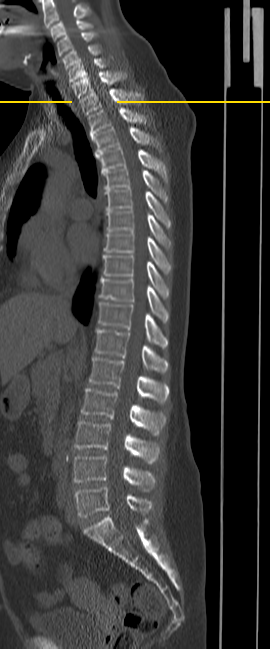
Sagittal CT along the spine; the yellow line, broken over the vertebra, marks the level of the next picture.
Level: T1.
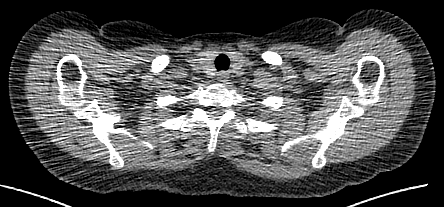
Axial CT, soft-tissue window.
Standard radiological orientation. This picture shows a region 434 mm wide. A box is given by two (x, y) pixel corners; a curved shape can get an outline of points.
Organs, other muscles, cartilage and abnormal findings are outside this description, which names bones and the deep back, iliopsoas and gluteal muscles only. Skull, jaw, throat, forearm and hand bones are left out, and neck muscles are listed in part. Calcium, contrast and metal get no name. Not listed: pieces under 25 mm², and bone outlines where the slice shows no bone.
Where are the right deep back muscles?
At (183, 123)-(208, 150).
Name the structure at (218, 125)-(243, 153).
Left deep back muscles.
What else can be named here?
Part of T2: (181, 109)-(205, 130) and (235, 121)-(246, 131)
Left 2nd rib: (246, 119)-(274, 131)
Left humerus: (352, 55)-(383, 108)
Left clavicle: (262, 51)-(281, 65)
Left 1st rib: (258, 97)-(282, 108) and (236, 95)-(243, 101)
Right 1st rib: (156, 95)-(182, 107) and (187, 90)-(198, 98)
Left scapula: outline (344, 96) (351, 97) (364, 111) (346, 122) (343, 133) (326, 149) (324, 163) (315, 167) (311, 161) (318, 139) (312, 136) (325, 125) (326, 116) (339, 106) and (282, 136)-(309, 151)
Right clavicle: (151, 55)-(168, 74)
Right scapula: outline (90, 98) (96, 99) (102, 109) (119, 115) (112, 127) (120, 132) (110, 139) (123, 161) (121, 166) (111, 163) (107, 147) (93, 133) (92, 123) (73, 112)
Right 2nd rib: (163, 115)-(186, 128)
Right humerus: (57, 54)-(87, 109)
T1 vertebra: (200, 85)-(232, 105) and outline (232, 112) (234, 116) (226, 120) (217, 132) (214, 150) (209, 150) (210, 128) (205, 120) (196, 119) (196, 115) (206, 115) (209, 120) (215, 121)